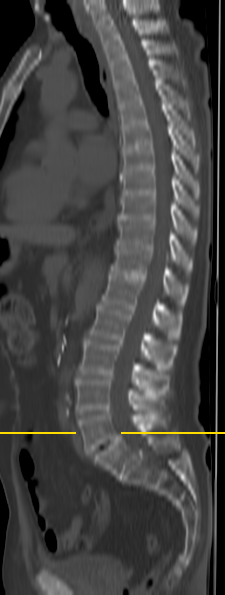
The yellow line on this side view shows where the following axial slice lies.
Level: L5.
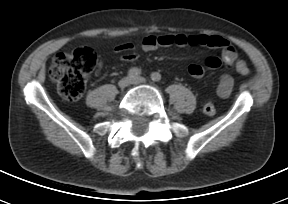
Transverse CT slice, soft-tissue window.
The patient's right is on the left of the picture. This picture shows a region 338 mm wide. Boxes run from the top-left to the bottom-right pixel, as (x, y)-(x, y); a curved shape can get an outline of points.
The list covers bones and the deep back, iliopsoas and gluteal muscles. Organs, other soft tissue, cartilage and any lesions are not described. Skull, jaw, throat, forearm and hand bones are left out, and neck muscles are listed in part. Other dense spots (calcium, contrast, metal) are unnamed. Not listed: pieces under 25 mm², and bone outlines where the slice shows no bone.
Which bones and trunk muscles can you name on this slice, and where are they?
[{"structure": "L5", "location": "(120, 85)-(166, 117) and outline (153, 128) (156, 128) (163, 139) (154, 139) (147, 146) (139, 141) (136, 154) (132, 154) (136, 144) (134, 139) (115, 136) (118, 133) (128, 132) (132, 136) (140, 138)"}, {"structure": "left iliac bone", "location": "outline (243, 92) (251, 97) (249, 109) (190, 157) (186, 152) (190, 138) (222, 120)"}, {"structure": "right iliac bone", "location": "outline (32, 81) (41, 86) (48, 101) (61, 116) (89, 137) (93, 147) (91, 156) (85, 156) (71, 136) (44, 111) (33, 103) (26, 102) (23, 90)"}, {"structure": "sacrum", "location": "(94, 123)-(119, 138) and (156, 124)-(170, 138) and (173, 124)-(186, 132)"}, {"structure": "left paraspinal muscles", "location": "(145, 145)-(184, 174)"}, {"structure": "right paraspinal muscles", "location": "(96, 141)-(133, 173)"}, {"structure": "left gluteus medius", "location": "(204, 118)-(243, 152)"}, {"structure": "right gluteus medius", "location": "outline (34, 108) (71, 138) (76, 144) (76, 153) (60, 146) (45, 133) (33, 113)"}, {"structure": "left psoas muscle", "location": "(168, 85)-(194, 112)"}, {"structure": "right psoas muscle", "location": "(87, 85)-(116, 111)"}]